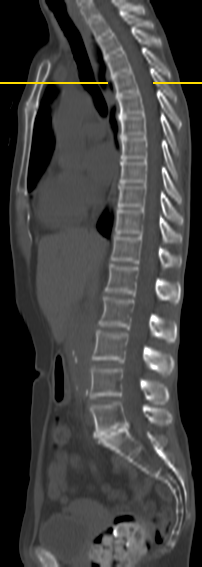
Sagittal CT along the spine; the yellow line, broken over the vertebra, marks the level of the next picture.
The line crosses the T5 vertebral body.
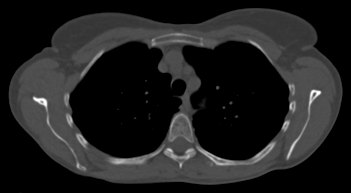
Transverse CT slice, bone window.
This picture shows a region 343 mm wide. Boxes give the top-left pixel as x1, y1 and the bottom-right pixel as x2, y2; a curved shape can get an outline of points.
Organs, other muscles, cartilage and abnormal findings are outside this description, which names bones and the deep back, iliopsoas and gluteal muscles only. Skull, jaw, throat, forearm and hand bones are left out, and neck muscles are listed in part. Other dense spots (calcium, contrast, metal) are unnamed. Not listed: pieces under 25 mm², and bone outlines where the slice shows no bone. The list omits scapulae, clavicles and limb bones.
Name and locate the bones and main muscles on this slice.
T5 vertebra: x1=168 y1=114 x2=193 y2=142 and x1=163 y1=149 x2=196 y2=167. Part of T6: x1=186 y1=148 x2=193 y2=153. Left 2nd rib at x1=249 y1=40 x2=274 y2=65. The left 3rd rib is at x1=288 y1=84 x2=293 y2=94. The left 4th rib is at x1=290 y1=101 x2=295 y2=113. Left 5th rib at x1=282 y1=121 x2=289 y2=131. Left 6th rib at outline 195,143 214,156 234,161 249,160 270,143 273,145 263,157 252,164 222,165 213,163 197,150. The right 2nd rib is at x1=80 y1=51 x2=102 y2=77. The right 3rd rib is at x1=65 y1=94 x2=69 y2=107. Right 4th rib at x1=67 y1=114 x2=72 y2=127. The right 5th rib is at x1=76 y1=134 x2=87 y2=148. The right 6th rib is at x1=108 y1=144 x2=165 y2=164. The sternum is at x1=152 y1=33 x2=203 y2=45. Left deep back muscles: x1=185 y1=158 x2=212 y2=174. Right deep back muscles at x1=148 y1=157 x2=176 y2=174.